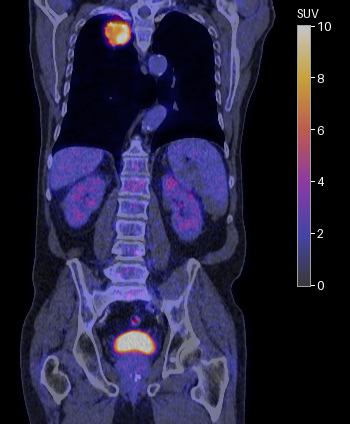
[18F]FDG PET/CT, coronal view; PET fused with CT.
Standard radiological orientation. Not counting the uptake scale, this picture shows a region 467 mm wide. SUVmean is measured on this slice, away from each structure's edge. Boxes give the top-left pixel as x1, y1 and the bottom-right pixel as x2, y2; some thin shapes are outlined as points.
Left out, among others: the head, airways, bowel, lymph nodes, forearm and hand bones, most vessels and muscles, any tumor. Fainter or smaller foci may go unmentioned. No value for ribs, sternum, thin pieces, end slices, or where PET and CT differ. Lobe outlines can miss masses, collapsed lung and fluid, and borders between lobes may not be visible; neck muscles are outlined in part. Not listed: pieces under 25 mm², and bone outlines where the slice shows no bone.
The plane lies in the back part of the trunk.
Left adrenal gland at x1=162 y1=161 x2=164 y2=164. Urinary bladder x1=113 y1=334 x2=154 y2=355: peak above SUV 10, the top of the scale. The left kidney is at x1=162 y1=176 x2=202 y2=239, SUVmean 2.6. Right kidney x1=60 y1=176 x2=103 y2=226: SUVmean 2.6. Liver x1=50 y1=148 x2=103 y2=190: SUVmean 2.2. Left lower lobe x1=151 y1=38 x2=223 y2=151: SUVmean 0.4. The right lower lobe is at x1=52 y1=64 x2=154 y2=170, SUVmean 0.4. The left upper lobe is at x1=154 y1=11 x2=214 y2=65, SUVmean 0.4. Right upper lobe x1=69 y1=15 x2=136 y2=87: SUVmean 0.4. Spleen x1=168 y1=139 x2=228 y2=219: SUVmean 1.8. Aorta x1=142 y1=105 x2=165 y2=132 and x1=149 y1=54 x2=167 y2=74: SUVmean 1.8. Right deep back muscles: x1=126 y1=0 x2=131 y2=1. Right gluteus maximus at x1=33 y1=326 x2=40 y2=346 and x1=39 y1=308 x2=44 y2=320. Left gluteus medius x1=194 y1=270 x2=231 y2=352: SUVmean 0.9. Right gluteus medius, x1=38 y1=266 x2=72 y2=359, SUVmean 0.7. The left gluteus minimus is at outline 189,300 195,300 197,304 201,324 216,349 215,354 212,354 196,335 196,330 189,318, SUVmean 0.8. The right gluteus minimus is at outline 74,311 75,331 73,332 71,346 63,354 55,354 62,348 69,333 69,319. Left psoas x1=149 y1=195 x2=167 y2=265: SUVmean 0.9. Left iliopsoas x1=165 y1=270 x2=185 y2=297: SUVmean 1.1. The right psoas is at x1=94 y1=188 x2=117 y2=258, SUVmean 0.9. Left ilium and acetabulum, x1=162 y1=259 x2=199 y2=378, SUVmean 0.8. Left inferior pubic (ischiopubic) ramus and ischium x1=147 y1=383 x2=158 y2=395: SUVmean 1.0. The right ilium, acetabulum and ischium are at outline 74,257 79,263 85,288 90,295 91,307 96,315 90,326 90,333 96,347 101,372 109,383 114,383 118,386 118,393 114,397 101,387 92,384 83,368 78,365 73,354 73,345 77,333 79,296 66,261, SUVmean 0.9. The sacrum is at x1=92 y1=285 x2=148 y2=314, SUVmean 2.1. The left femur is at x1=180 y1=347 x2=227 y2=421, SUVmean 0.6. Right femur x1=40 y1=355 x2=69 y2=402: SUVmean 0.4. Left scapula, outline 216,0 235,2 237,6 238,22 235,40 238,56 238,78 229,110 226,110 225,105 230,87 232,28 223,13 218,10, SUVmean 1.1. Right scapula outline 34,0 47,0 47,5 49,6 49,7 51,9 52,9 52,10 54,11 54,12 56,13 57,15 61,15 62,13 65,13 65,18 63,18 61,22 59,23 57,23 56,24 56,27 55,28 55,31 54,32 54,38 53,39 53,44 54,45 54,63 55,64 55,67 56,68 56,89 58,92 58,95 59,96 59,98 57,102 56,102 55,100 55,94 54,93 54,90 55,89 55,68 54,67 54,58 53,57 53,51 52,50 52,34 53,33 53,24 51,22 51,21 49,20 47,15 45,14 44,11 42,10 41,8 38,7 38,6 36,5: SUVmean 0.9. Vertebrae (parts of 12 levels) x1=137 y1=0 x2=151 y2=1 and x1=147 y1=0 x2=170 y2=10 and x1=131 y1=2 x2=141 y2=8 and x1=131 y1=9 x2=155 y2=31 and x1=135 y1=32 x2=150 y2=44 and x1=138 y1=45 x2=148 y2=50 and x1=123 y1=141 x2=143 y2=155 and x1=121 y1=158 x2=148 y2=175 and x1=119 y1=178 x2=148 y2=198 and x1=116 y1=199 x2=147 y2=219 and x1=116 y1=220 x2=144 y2=239 and x1=112 y1=240 x2=144 y2=260 and x1=104 y1=263 x2=147 y2=282: SUVmean 2.1. The right ribs are at x1=90 y1=8 x2=129 y2=18 and x1=74 y1=19 x2=84 y2=29 and x1=69 y1=36 x2=75 y2=44 and x1=68 y1=51 x2=73 y2=59 and x1=66 y1=66 x2=72 y2=76 and x1=63 y1=83 x2=68 y2=95 and x1=62 y1=103 x2=66 y2=115 and x1=54 y1=126 x2=59 y2=140 and x1=48 y1=156 x2=50 y2=168 and x1=45 y1=189 x2=49 y2=200. The left ribs are at x1=190 y1=13 x2=204 y2=22 and x1=155 y1=15 x2=162 y2=22 and x1=208 y1=26 x2=216 y2=37 and x1=213 y1=41 x2=219 y2=52 and x1=215 y1=56 x2=220 y2=67 and x1=215 y1=73 x2=219 y2=83 and x1=215 y1=90 x2=220 y2=104 and x1=218 y1=114 x2=223 y2=128 and x1=224 y1=143 x2=228 y2=157 and x1=229 y1=176 x2=233 y2=187 and x1=227 y1=214 x2=231 y2=222.
Increased uptake in or close to the left kidney lies at x1=168 y1=180 x2=176 y2=185; peak SUV 4.2 in this picture.
Focal uptake in the chest, right of the midline, next to the right upper lobe and a right rib, at x1=103 y1=13 x2=131 y2=46: peak above SUV 10, the top of the scale.
Further areas of uptake in the abdomen or pelvis: x1=132 y1=317 x2=137 y2=322; peak SUV 5.6 in this picture.